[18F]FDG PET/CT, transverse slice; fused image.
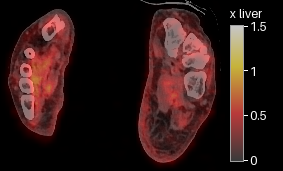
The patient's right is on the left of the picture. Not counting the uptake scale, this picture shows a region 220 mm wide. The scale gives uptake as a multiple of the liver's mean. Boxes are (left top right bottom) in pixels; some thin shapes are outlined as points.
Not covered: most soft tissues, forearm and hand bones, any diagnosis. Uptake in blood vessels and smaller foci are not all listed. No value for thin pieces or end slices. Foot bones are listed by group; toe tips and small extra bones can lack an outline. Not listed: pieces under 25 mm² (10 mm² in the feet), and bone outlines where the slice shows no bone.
The slice passes through the ankles or feet.
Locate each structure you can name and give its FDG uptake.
On this slice:
Left metatarsal bones: (164 15 207 53); mean uptake 0.2 times the liver's
Right metatarsal bones: (18 48 34 119) and (41 14 65 40); mean uptake 0.3 times the liver's
Left tarsal bones: (167 48 207 99); mean uptake 0.1 times the liver's